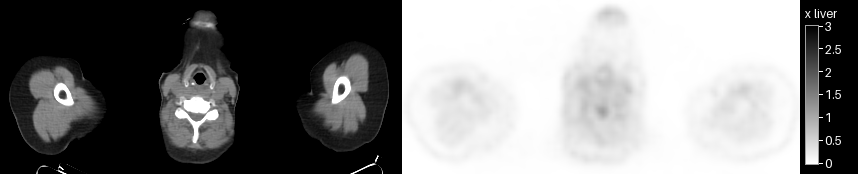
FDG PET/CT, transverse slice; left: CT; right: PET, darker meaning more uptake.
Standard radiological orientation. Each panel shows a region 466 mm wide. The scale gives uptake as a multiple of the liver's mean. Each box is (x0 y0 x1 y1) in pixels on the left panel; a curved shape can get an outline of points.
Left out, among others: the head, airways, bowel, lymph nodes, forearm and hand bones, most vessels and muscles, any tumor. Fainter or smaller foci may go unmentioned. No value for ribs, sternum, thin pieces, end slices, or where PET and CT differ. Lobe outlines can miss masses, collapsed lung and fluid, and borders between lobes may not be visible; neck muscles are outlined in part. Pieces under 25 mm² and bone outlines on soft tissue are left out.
The slice passes through the middle of the neck.
The left paraspinal muscles (part) are at (201 127 217 142). The right paraspinal muscles (part) are at (174 126 188 140). The left humerus is at (332 76 350 103), about 0.5 x liver. The right humerus is at (54 83 72 105), about 0.3 x liver. Cervical vertebrae (parts of two levels) at (177 97 208 111) and outline 179,109 195,122 200,121 213,110 217,112 217,115 215,118 205,119 197,127 197,137 194,142 194,127 186,117 180,117 182,114 and (176 110 181 117).